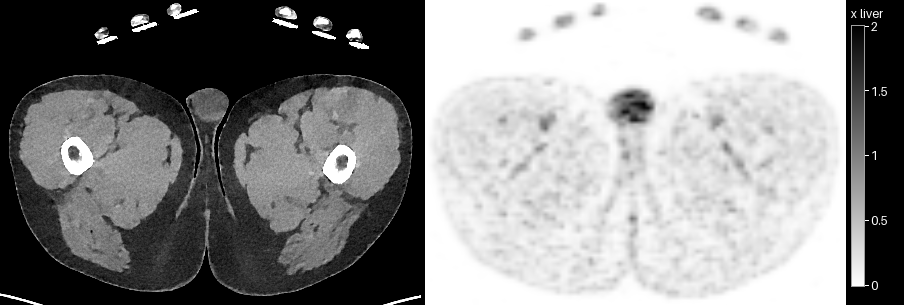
18F-FDG PET/CT, transverse slice; left: CT; right: PET, darker meaning more uptake.
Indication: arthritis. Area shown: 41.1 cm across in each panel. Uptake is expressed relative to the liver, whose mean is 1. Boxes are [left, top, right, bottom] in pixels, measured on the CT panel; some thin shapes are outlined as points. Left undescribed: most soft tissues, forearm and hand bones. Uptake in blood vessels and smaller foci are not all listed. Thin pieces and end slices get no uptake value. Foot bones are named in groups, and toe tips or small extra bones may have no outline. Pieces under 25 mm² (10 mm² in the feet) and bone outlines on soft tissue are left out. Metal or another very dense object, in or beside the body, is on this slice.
The slice passes through the thighs.
Left gluteus maximus, [294, 198, 350, 259], mean uptake 0.2 times the liver's. Right gluteus maximus [61, 195, 120, 262]: mean uptake 0.2 times the liver's. Left femur [324, 143, 357, 182]: mean uptake 0.3 times the liver's. Right femur [60, 135, 92, 174]: mean uptake 0.2 times the liver's.
There is a focus of increased uptake between the thighs (peak above 2 times the liver's mean, the top of the scale), at [187, 90, 228, 123].